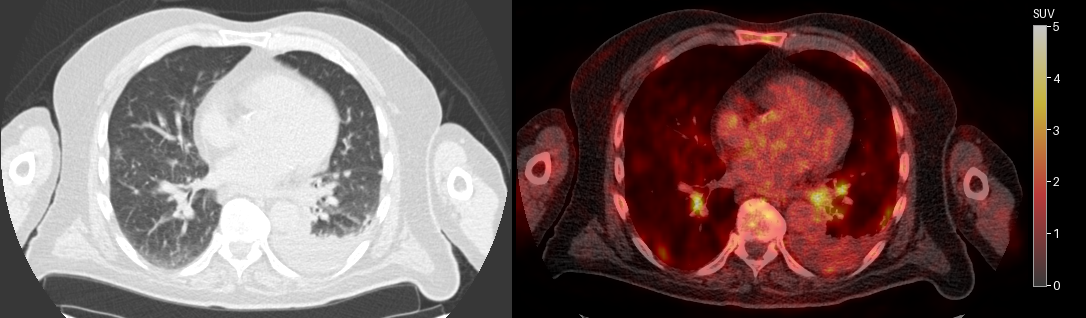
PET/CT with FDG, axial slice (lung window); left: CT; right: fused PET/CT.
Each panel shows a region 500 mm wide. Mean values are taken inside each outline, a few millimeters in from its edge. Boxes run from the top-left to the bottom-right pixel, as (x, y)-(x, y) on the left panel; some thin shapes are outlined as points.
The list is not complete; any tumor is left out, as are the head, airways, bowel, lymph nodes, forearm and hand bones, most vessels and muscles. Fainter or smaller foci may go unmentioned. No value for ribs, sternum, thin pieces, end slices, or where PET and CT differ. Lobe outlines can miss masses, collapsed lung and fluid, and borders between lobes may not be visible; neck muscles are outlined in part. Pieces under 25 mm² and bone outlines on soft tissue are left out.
Thoracic level.
Left lower lobe (309, 169)-(380, 238) and (312, 180)-(317, 187): SUVmean 1.0. Right lower lobe (109, 151)-(222, 268): SUVmean 0.9 away from the focus. Right middle lobe, (107, 46)-(250, 164), SUVmean 0.7. Left upper lobe, (274, 51)-(382, 173), SUVmean 0.7. Myocardium, outline (306, 95) (316, 95) (331, 103) (337, 115) (337, 136) (322, 161) (310, 168) (298, 168) (295, 160) (314, 151) (324, 138) (324, 115) (317, 108) (309, 108) (287, 131) (272, 124) (272, 119), SUVmean 1.3. Left atrium (218, 145)-(293, 190): SUVmean 1.6. The right atrium is at (198, 94)-(231, 147), SUVmean 1.6. Left ventricle, (266, 109)-(325, 161), SUVmean 1.6. The right ventricle is at (237, 74)-(307, 118), SUVmean 1.3. Aorta (232, 115)-(265, 148) and (269, 200)-(299, 231): SUVmean 1.7. Left deep back muscles (246, 265)-(283, 288): SUVmean 0.7. The right deep back muscles are at (195, 262)-(234, 285), SUVmean 0.7. The left humerus is at (447, 167)-(472, 200), SUVmean 0.8. Right humerus, (9, 152)-(34, 184), SUVmean 1.2. Sternum: (219, 30)-(270, 45). Vertebrae (parts of two levels) at (223, 200)-(237, 224) and (254, 206)-(263, 214) and (252, 211)-(268, 236) and (220, 237)-(231, 256) and (248, 243)-(260, 258) and (223, 256)-(257, 275). Right ribs at (138, 57)-(151, 68) and (99, 114)-(106, 146) and (99, 159)-(107, 182) and (99, 194)-(111, 218) and outline (216, 234) (220, 237) (220, 241) (206, 264) (191, 273) (184, 273) (185, 269) (196, 263) (207, 252) and (118, 237)-(146, 267). Left ribs: (331, 53)-(354, 73) and (377, 108)-(386, 135) and (384, 154)-(392, 180) and (377, 197)-(388, 221) and outline (263, 236) (265, 236) (267, 245) (275, 258) (296, 275) (286, 274) (272, 265) (262, 245) and (335, 242)-(367, 275).
There is a focus of increased uptake in the right lower lobe (peak SUV 4.7 in this picture), at (177, 196)-(185, 211). Focal uptake in the chest, left of the midline, next to the left lower lobe, at (322, 184)-(329, 194): peak SUV 4.5 in this picture. There is a focus of increased uptake in the chest, left of the midline, next to the aorta (peak SUV 4.4 in this picture), at (296, 191)-(309, 206).